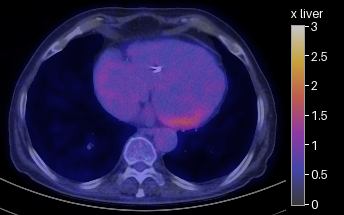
[18F]FDG PET/CT, transverse slice; PET fused with CT.
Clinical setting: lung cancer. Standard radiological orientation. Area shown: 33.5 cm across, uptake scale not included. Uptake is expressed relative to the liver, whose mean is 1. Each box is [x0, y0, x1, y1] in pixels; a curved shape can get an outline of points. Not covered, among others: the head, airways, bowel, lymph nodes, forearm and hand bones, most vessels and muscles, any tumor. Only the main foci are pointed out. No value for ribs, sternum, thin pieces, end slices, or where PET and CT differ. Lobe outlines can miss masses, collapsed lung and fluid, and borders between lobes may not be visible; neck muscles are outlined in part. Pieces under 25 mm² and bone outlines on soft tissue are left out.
Chest.
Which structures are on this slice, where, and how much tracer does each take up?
| Structure | Location | Uptake |
|---|---|---|
| lower lobe of the left lung | [164, 111, 255, 181] | about 0.2 x liver |
| lower lobe of the right lung | [26, 78, 135, 181] | about 0.3 x liver |
| middle lobe of the right lung | [35, 34, 102, 91] | about 0.2 x liver |
| upper lobe of the left lung | [215, 39, 257, 120] | about 0.2 x liver |
| heart muscle | outline 183,60 216,64 225,73 228,83 225,97 213,116 202,125 190,129 171,127 163,118 188,122 203,115 218,98 222,78 212,69 190,68 164,88 153,102 151,89 172,67 | about 0.9 x liver |
| left atrium | [145, 105, 162, 117] | - |
| right atrium | [93, 56, 147, 119] | about 0.9 x liver |
| left ventricle | [154, 69, 221, 121] | about 0.8 x liver |
| right ventricle | [125, 39, 213, 89] | about 0.7 x liver |
| aorta | [154, 129, 177, 152] | about 0.8 x liver |
| left paraspinal muscles | [145, 181, 179, 196] | about 0.4 x liver |
| right paraspinal muscles | [102, 180, 135, 195] | about 0.4 x liver |
| vertebrae (parts of two levels) | [117, 137, 163, 185] and [136, 189, 142, 196] | about 0.7 x liver |
| right ribs | [43, 43, 59, 58] and [21, 94, 26, 118] and [30, 149, 55, 180] and [79, 179, 102, 188] | - |
| left ribs | [235, 49, 247, 64] and [257, 100, 262, 129] and outline 251,154 250,160 245,168 230,182 221,185 245,157 and [171, 175, 196, 189] | - |